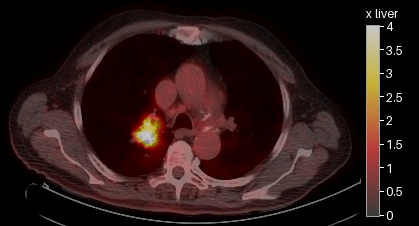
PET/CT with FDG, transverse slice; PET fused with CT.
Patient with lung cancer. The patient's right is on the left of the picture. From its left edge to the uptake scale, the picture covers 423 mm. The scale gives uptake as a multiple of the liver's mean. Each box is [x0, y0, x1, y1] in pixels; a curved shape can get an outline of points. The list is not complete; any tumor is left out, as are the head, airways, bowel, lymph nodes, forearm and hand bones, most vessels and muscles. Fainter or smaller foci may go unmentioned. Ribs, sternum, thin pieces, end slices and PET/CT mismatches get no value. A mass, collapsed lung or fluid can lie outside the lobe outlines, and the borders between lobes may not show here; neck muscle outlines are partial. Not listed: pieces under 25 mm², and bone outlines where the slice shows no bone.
The slice passes through the chest.
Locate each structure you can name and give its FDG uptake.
On this slice:
Lower lobe of the left lung: [201, 160, 229, 179]
Lower lobe of the right lung: [117, 169, 141, 175]
Upper lobe of the left lung: [206, 43, 282, 177]; about 0.2 x liver
Upper lobe of the right lung: [82, 35, 193, 174]; about 0.3 x liver
Aorta: [175, 64, 205, 102] and [193, 131, 220, 159]; about 0.8 x liver
Left paraspinal muscles: [183, 185, 210, 200]; about 0.4 x liver
Right paraspinal muscles: [142, 183, 174, 199]; about 0.4 x liver
Left scapula: outline 299,149 311,152 307,156 299,156 291,171 269,189 268,192 272,197 243,198 245,193 268,185 287,172
Right scapula: outline 46,130 57,131 63,151 94,177 102,181 102,183 91,182 88,174 62,152 59,141 55,137 45,134
Sternum: [174, 26, 202, 43]
Vertebrae (parts of two levels): outline 180,141 188,146 191,154 189,171 206,187 201,189 189,181 175,184 165,181 151,186 150,181 153,178 166,173 168,150 and [175, 184, 182, 198]
Right ribs: [86, 53, 102, 80] and [74, 103, 81, 129] and outline 88,154 93,155 104,167 122,180 113,180 103,174 93,164
Left ribs: [281, 84, 288, 115] and [273, 133, 286, 158] and outline 192,164 197,165 199,170 212,180 236,180 250,175 252,177 241,185 215,185 207,183 194,172
A focus of increased uptake lies in the right lung field, in or next to the upper lobe of the right lung, at [133, 115, 163, 149]; peak above the display maximum of 4 x liver.